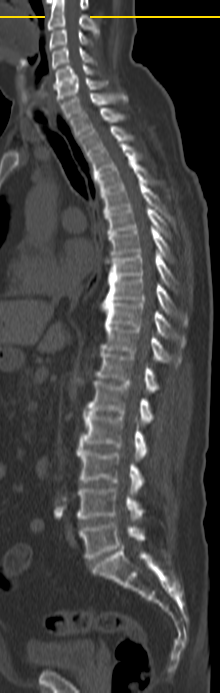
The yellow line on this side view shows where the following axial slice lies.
Level: C2.
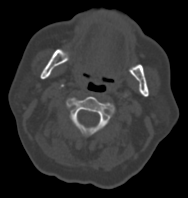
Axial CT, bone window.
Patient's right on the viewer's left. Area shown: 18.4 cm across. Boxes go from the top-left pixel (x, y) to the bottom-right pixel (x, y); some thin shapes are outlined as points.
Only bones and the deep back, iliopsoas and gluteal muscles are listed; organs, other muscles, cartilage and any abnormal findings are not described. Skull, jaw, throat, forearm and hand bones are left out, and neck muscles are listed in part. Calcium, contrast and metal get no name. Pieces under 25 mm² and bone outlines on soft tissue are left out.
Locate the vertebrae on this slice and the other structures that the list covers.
C2 vertebra at (67, 97) to (113, 136).